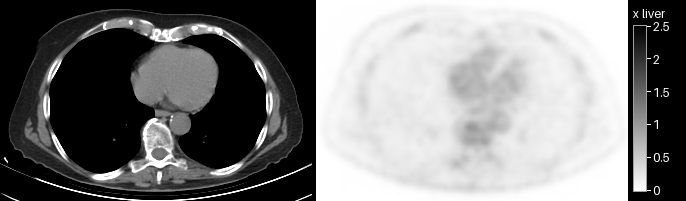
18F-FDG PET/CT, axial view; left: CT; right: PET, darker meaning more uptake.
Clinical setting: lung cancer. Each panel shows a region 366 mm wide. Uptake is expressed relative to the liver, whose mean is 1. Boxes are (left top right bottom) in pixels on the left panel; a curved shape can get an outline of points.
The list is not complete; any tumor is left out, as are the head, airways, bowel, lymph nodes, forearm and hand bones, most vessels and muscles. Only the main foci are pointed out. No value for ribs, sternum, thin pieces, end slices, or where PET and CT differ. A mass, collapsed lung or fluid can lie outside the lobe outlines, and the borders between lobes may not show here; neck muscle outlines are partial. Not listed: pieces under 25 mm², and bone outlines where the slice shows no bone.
Chest.
Lower lobe of the left lung (180 59 265 167): about 0.2 x liver. The lower lobe of the right lung is at (49 74 153 172), about 0.2 x liver. Middle lobe of the right lung (57 29 151 83): about 0.2 x liver. Upper lobe of the left lung, (185 34 247 76), about 0.1 x liver. The heart muscle is at outline 192,49 208,51 218,67 218,79 213,94 197,108 189,108 186,104 199,100 210,86 212,67 205,56 199,53 192,55 172,81 170,89 166,83 178,62. Left atrium at (169 92 184 104). Right atrium (128 64 165 104): about 0.7 x liver. The left ventricle is at (171 54 211 103), about 0.6 x liver. The right ventricle is at (145 45 190 82), about 0.6 x liver. The aorta is at (170 113 190 135), about 0.7 x liver. The left paraspinal muscles are at (163 167 198 182), about 0.3 x liver. Right paraspinal muscles (126 169 155 183): about 0.3 x liver. Sternum: (150 29 174 41). Vertebrae (parts of two levels), (132 119 186 172) and (157 171 161 180), about 0.8 x liver. The right ribs are at (83 24 104 36) and (47 61 59 82) and (44 96 49 119) and (52 135 67 160) and (93 170 122 179). The left ribs are at (220 31 242 47) and (255 63 266 82) and (266 94 271 114) and (256 128 266 148) and (210 165 239 174).